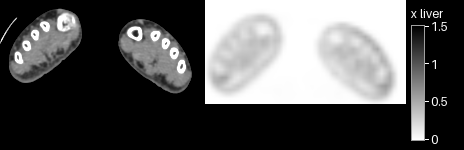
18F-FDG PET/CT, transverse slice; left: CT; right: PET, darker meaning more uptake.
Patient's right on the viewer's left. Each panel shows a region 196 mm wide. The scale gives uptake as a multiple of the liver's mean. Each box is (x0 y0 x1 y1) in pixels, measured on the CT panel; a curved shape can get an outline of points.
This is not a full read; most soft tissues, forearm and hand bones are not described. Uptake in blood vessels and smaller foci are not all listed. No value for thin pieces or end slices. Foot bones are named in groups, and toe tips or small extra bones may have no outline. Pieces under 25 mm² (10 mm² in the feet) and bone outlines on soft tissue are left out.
The slice passes through the ankles or feet.
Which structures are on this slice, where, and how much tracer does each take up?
Left metatarsals: (150 31 178 58) and (127 26 142 40) and (177 60 185 73). The right metatarsals are at (57 13 74 32) and (15 52 22 63) and (40 21 49 31) and (23 40 30 50) and (31 30 38 39), about 0.2 x liver.